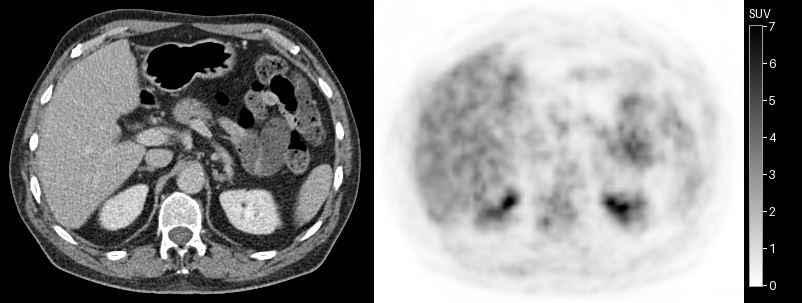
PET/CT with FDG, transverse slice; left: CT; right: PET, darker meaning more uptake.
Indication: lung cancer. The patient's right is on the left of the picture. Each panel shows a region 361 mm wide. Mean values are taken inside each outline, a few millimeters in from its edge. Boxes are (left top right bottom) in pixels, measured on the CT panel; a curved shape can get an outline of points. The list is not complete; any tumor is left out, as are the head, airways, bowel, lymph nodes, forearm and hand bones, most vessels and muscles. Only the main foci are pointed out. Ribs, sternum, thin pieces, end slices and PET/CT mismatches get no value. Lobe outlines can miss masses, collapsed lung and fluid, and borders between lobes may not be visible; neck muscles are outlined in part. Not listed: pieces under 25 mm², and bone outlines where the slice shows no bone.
Abdominal level.
Outlined structures:
Left adrenal: (213 169 230 181)
Right adrenal: (137 165 153 170)
Left kidney: (219 189 281 233); mean SUV 3.5, above the liver
Right kidney: (99 183 147 230); mean SUV 4.0, above the liver
Liver: (37 39 144 227); mean SUV 2.7
Pancreas: (173 99 210 124); mean SUV 1.2, below the liver
Spleen: (296 165 332 222); mean SUV 1.7, below the liver
Stomach with its contents: (142 39 235 93); mean SUV 0.6; in or next to it: SUV up to 4.3 here
Aorta: (177 166 204 193); mean SUV 2.0, below the liver
IVC: (145 149 172 167); mean SUV 1.8, below the liver
Portal or splenic vein: (137 128 167 145) and (190 119 210 136) and (216 146 230 170); mean SUV 1.8, below the liver
Left paraspinal muscles: (191 250 252 276); mean SUV 0.8
Right paraspinal muscles: (111 250 175 275); mean SUV 1.2
Vertebra: (159 193 205 258); mean SUV 2.5
Right ribs: (73 46 78 55) and (40 85 52 102) and (30 133 36 148) and (31 176 39 201) and (54 225 75 242) and (107 251 124 259)
Left ribs: (319 77 330 95) and (336 122 343 138) and (334 166 341 187) and (302 222 321 239) and (251 251 275 258)
On PET there is increased uptake at (230 196 265 221), in or next to the left kidney (peak above the display maximum of SUV 7). On PET there is increased uptake at (110 192 142 218), in or next to the right kidney (peak above the display maximum of SUV 7).
There is also increased uptake at (250 142 268 159) (SUV up to 5.1 here), outside the named organs.